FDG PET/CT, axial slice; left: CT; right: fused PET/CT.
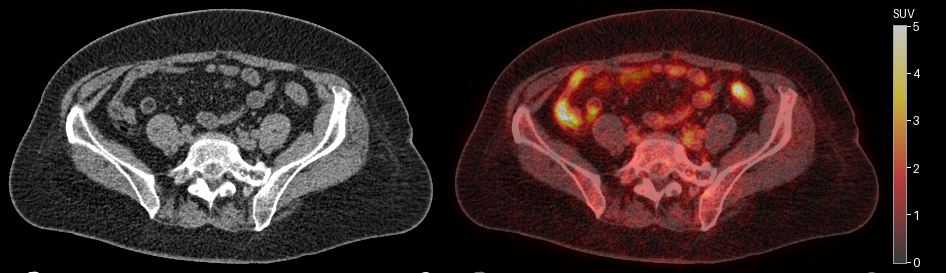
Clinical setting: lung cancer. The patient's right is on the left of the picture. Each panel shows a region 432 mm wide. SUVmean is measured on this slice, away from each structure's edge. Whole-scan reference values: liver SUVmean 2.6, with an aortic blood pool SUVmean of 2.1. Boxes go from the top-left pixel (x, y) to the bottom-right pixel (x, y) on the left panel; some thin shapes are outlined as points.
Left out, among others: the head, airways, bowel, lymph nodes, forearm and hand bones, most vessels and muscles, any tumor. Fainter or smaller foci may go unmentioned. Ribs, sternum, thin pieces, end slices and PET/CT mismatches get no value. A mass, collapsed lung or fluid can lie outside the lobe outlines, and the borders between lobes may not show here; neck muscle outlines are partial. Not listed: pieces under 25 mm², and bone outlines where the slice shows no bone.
The slice passes through the pelvis.
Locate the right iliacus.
Outline (99, 134) (125, 146) (141, 161) (141, 165) (136, 165) (113, 153) (104, 145).
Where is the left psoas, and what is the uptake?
At (256, 114) to (289, 150); SUVmean about 0.8.
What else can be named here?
Sacrum: (169, 137) to (269, 194) and (192, 180) to (215, 207); SUVmean about 1.6
Right iliac artery: (181, 124) to (191, 131)
Left ilium: outline (338, 87) (349, 92) (343, 139) (328, 153) (304, 165) (288, 181) (275, 203) (268, 225) (255, 230) (253, 198) (279, 167) (302, 158) (324, 139) (335, 116) (333, 89); SUVmean about 1.3
Left iliacus: outline (326, 97) (334, 101) (334, 116) (323, 139) (302, 156) (288, 162) (276, 162) (278, 155) (312, 125); SUVmean about 0.8
Left iliac vein: (238, 132) to (255, 150); SUVmean about 2.1, below the liver
Right psoas: (147, 115) to (182, 151); SUVmean about 0.8
Right deep back muscles: (163, 194) to (205, 227); SUVmean about 0.9
Left gluteus medius: outline (356, 120) (362, 121) (366, 129) (365, 157) (359, 168) (323, 190) (283, 205) (283, 197) (293, 181) (313, 164) (339, 151) (352, 136); SUVmean about 0.7
Right gluteus medius: outline (72, 146) (83, 147) (114, 167) (128, 181) (134, 196) (119, 193) (79, 170) (69, 154); SUVmean about 0.7
Right iliac vein: (181, 132) to (192, 142)
Left deep back muscles: (215, 200) to (248, 230); SUVmean about 0.9
Left iliac artery: (252, 129) to (255, 137)
Right ilium: outline (76, 103) (80, 104) (89, 130) (102, 146) (126, 163) (152, 175) (152, 188) (158, 198) (154, 216) (150, 217) (130, 181) (108, 159) (88, 146) (70, 142) (66, 131) (67, 115); SUVmean about 1.2
There is increased uptake outside the named organs at (112, 104) to (127, 122) and (287, 86) to (297, 93) (brightest of these: peak over SUV 5, where the scale ends).